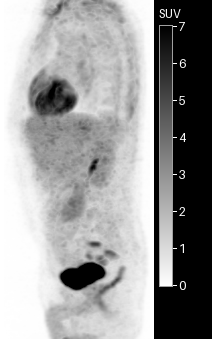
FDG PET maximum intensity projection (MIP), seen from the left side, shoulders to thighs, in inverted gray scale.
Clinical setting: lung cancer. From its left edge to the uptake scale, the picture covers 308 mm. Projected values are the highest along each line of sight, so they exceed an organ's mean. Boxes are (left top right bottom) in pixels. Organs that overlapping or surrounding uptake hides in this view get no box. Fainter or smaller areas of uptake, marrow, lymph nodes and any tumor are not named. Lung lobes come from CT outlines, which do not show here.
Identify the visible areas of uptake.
| Structure | Location | Uptake |
|---|---|---|
| heart | (25 68 88 119) | peak above SUV 7, the top of the scale |
| liver | (21 106 115 191) | projected value about SUV 2.8 |
| urinary bladder | (57 260 106 291) | peak above SUV 7, the top of the scale |
| kidney region | (79 128 118 192) | peak above SUV 7, the top of the scale |
There is a focus of increased uptake at the level of the lower neck or upper chest (peak SUV 5.4 in this picture), at (46 0 63 18). A focus of increased uptake lies at the level of the lower neck, at (63 0 69 8); peak SUV 4.1 in this picture. Focal uptake at the level of the lower neck, at (81 1 97 6): peak SUV 4.0 in this picture.
Further areas of uptake project over the abdomen or pelvis at (98 277 120 294) and (88 241 99 246); brightest of these: peak SUV 5.4 in this picture.